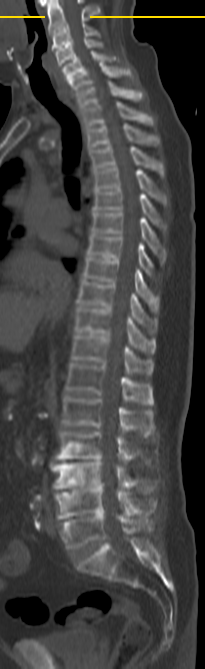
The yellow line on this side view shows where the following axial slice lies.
The line runs through the body of C2.
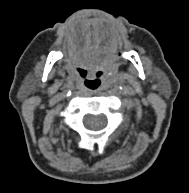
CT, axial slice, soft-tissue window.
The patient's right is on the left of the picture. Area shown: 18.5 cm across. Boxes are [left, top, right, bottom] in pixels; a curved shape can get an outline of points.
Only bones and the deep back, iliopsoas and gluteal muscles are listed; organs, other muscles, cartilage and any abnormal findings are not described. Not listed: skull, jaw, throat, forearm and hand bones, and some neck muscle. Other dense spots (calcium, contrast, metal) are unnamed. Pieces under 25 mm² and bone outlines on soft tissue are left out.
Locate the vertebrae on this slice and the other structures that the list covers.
C2 vertebra: [63, 97, 120, 153]